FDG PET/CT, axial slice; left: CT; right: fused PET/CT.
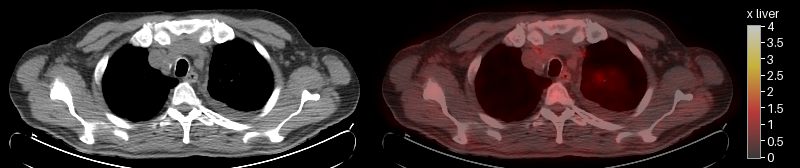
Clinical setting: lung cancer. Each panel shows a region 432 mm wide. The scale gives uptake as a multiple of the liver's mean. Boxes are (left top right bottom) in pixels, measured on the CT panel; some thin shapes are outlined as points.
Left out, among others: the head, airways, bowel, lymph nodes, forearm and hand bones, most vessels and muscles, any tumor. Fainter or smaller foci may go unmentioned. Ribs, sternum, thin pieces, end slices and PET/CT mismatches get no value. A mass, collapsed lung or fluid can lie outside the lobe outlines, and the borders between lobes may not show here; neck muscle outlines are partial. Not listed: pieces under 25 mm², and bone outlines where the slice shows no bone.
Thoracic level.
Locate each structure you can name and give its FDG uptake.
Left upper lobe (211 40 271 109): mean uptake 0.3 times the liver's. Right upper lobe, (103 47 174 120), mean uptake 0.3 times the liver's. Left deep back muscles (191 122 215 141): mean uptake 0.4 times the liver's. Right deep back muscles, (156 121 181 141), mean uptake 0.4 times the liver's. Left clavicle: (198 28 212 42). The right clavicle is at (154 28 171 44). The left scapula is at outline 305,89 317,93 318,98 306,100 300,110 283,123 280,128 282,139 274,141 268,135 261,134 244,139 246,132 251,130 262,133 276,127 295,112. The right scapula is at outline 57,78 61,78 68,86 71,92 72,100 73,101 75,111 80,116 87,121 90,121 91,120 101,120 107,123 111,123 112,122 110,120 114,120 117,126 126,132 127,134 127,138 126,139 118,134 116,135 111,131 114,130 114,127 112,126 115,126 116,125 112,122 107,124 108,127 102,127 98,125 96,129 93,129 91,132 91,136 92,137 92,141 91,142 85,142 83,141 80,138 80,136 82,134 82,131 83,130 83,126 82,124 69,112 67,104 64,101 61,99 53,99 51,98 50,96 49,93 50,87 53,82, mean uptake 0.7 times the liver's. The sternum is at (163 20 206 34). Vertebrae (parts of two levels) (172 83 197 104) and (190 109 212 124) and (171 110 178 113) and outline 171,112 184,117 198,115 190,121 188,142 184,142 184,128 176,118 170,115 and (161 120 167 124): mean uptake 1.1 times the liver's. Right ribs at (131 30 149 47) and (95 57 107 83) and (158 105 170 119) and (108 114 130 127). Left ribs at (217 25 233 43) and (254 43 269 59) and (261 89 278 116) and outline 199,101 205,108 244,127 234,129 214,122 200,110 198,107.